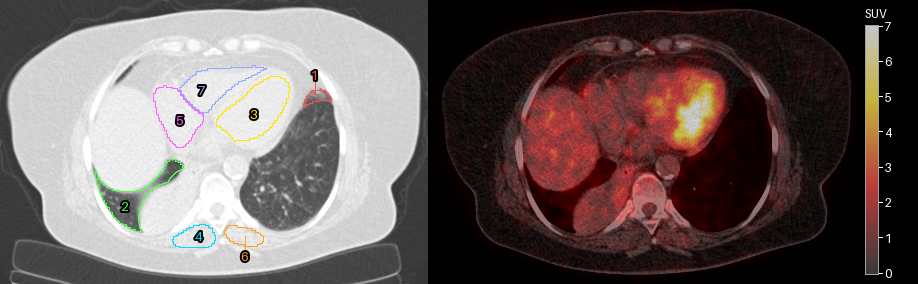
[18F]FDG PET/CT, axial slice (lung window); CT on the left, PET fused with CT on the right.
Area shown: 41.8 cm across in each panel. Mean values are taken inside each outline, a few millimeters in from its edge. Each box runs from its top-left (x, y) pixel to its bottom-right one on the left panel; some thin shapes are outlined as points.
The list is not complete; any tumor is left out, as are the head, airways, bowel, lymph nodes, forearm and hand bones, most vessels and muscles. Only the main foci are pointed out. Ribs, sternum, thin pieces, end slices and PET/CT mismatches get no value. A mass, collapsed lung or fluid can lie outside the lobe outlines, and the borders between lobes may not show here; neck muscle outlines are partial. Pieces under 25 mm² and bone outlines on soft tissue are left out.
Level of the lung bases and upper abdomen.
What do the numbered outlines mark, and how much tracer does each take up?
1: upper lobe of the left lung
2: lower lobe of the right lung, mean SUV 0.7
3: left ventricle, mean SUV 4.5
4: right paraspinal muscles, mean SUV 0.6
5: right atrium, mean SUV 1.4
6: left paraspinal muscles, mean SUV 0.8
7: right ventricle, mean SUV 1.3
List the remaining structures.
Liver: (92, 87) to (165, 189); mean SUV 1.9
Lower lobe of the left lung: (239, 101) to (339, 231); mean SUV 0.5
Middle lobe of the right lung: (116, 62) to (135, 83)
Heart muscle: outline (267, 68) (278, 68) (291, 76) (295, 85) (294, 106) (285, 126) (271, 141) (252, 149) (241, 147) (236, 141) (258, 138) (278, 120) (289, 98) (289, 82) (280, 75) (263, 78) (226, 107) (215, 123) (210, 118) (210, 110) (239, 82); mean SUV 2.9
Left atrium: (199, 127) to (232, 154)
Aorta: (223, 155) to (248, 178); mean SUV 1.2
IVC: (176, 142) to (189, 150)
Vertebrae (parts of two levels): (199, 175) to (235, 217) and (210, 220) to (227, 232)
Right ribs: (90, 79) to (109, 118) and (84, 139) to (91, 169) and (95, 191) to (129, 235) and (173, 200) to (200, 231)
Left ribs: (320, 73) to (337, 98) and (340, 127) to (345, 154) and (307, 185) to (337, 227) and (233, 200) to (257, 226)